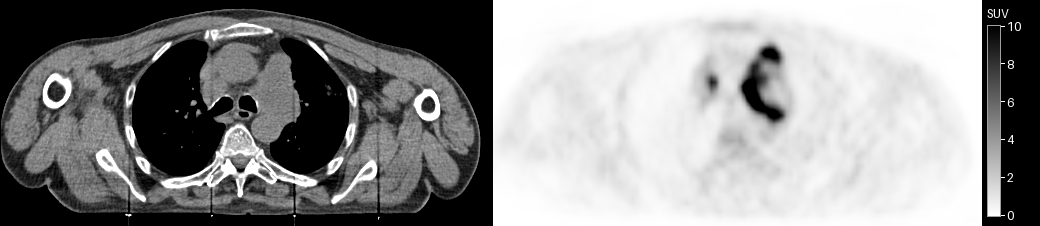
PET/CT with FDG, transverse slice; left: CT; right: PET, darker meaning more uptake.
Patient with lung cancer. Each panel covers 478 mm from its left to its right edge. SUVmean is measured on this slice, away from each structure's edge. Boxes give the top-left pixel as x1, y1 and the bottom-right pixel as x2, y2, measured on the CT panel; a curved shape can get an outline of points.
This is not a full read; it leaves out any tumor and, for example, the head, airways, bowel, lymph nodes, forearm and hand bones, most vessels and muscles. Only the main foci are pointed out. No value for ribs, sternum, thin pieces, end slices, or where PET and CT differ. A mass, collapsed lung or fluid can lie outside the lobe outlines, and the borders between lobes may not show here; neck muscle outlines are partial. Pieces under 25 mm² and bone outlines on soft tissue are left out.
Chest.
[{"structure": "left lower lobe", "location": "x1=271 y1=123 x2=337 y2=173", "uptake": "SUVmean 1.1"}, {"structure": "right lower lobe", "location": "outline 223,125 216,147 199,170 188,175 167,172 194,159"}, {"structure": "left upper lobe", "location": "x1=283 y1=40 x2=348 y2=144", "uptake": "SUVmean 0.9"}, {"structure": "right upper lobe", "location": "x1=134 y1=40 x2=222 y2=172", "uptake": "SUVmean 0.4"}, {"structure": "aorta", "location": "x1=218 y1=49 x2=257 y2=81 and x1=251 y1=114 x2=283 y2=142", "uptake": "SUVmean 1.6"}, {"structure": "left deep back muscles", "location": "x1=246 y1=179 x2=282 y2=196", "uptake": "SUVmean 0.9"}, {"structure": "right deep back muscles", "location": "x1=201 y1=179 x2=234 y2=196", "uptake": "SUVmean 1.0"}, {"structure": "left humerus", "location": "x1=414 y1=88 x2=439 y2=119", "uptake": "SUVmean 0.6"}, {"structure": "right humerus", "location": "x1=43 y1=72 x2=71 y2=107", "uptake": "SUVmean 0.7"}, {"structure": "left scapula", "location": "outline 370,158 376,162 374,175 370,179 359,180 341,198 333,202 332,198 350,185", "uptake": "SUVmean 1.2"}, {"structure": "right scapula", "location": "outline 100,147 108,150 144,199 136,197 129,184 117,172 107,170 99,163 96,152", "uptake": "SUVmean 1.2"}, {"structure": "sternum", "location": "x1=212 y1=23 x2=271 y2=40"}, {"structure": "vertebrae (parts of two levels)", "location": "x1=221 y1=123 x2=257 y2=155 and x1=246 y1=159 x2=276 y2=182 and x1=208 y1=160 x2=234 y2=185 and x1=235 y1=173 x2=247 y2=196", "uptake": "SUVmean 2.6"}, {"structure": "right ribs", "location": "x1=152 y1=43 x2=170 y2=61 and x1=126 y1=85 x2=134 y2=107 and x1=126 y1=126 x2=134 y2=147 and outline 218,152 222,160 207,181 182,187 167,187 163,184 166,180 202,171 213,163 and x1=137 y1=157 x2=150 y2=173"}, {"structure": "left ribs", "location": "x1=309 y1=42 x2=328 y2=61 and x1=348 y1=85 x2=356 y2=105 and x1=346 y1=125 x2=354 y2=147 and outline 260,150 269,161 298,176 314,180 314,184 303,185 278,178 258,159 and x1=326 y1=157 x2=342 y2=173"}]
An area of increased uptake lies in the chest, left of the midline, next to the left upper lobe and the aorta, covering x1=244 y1=41 x2=296 y2=125; peak above SUV 10, the top of the scale. A focus of increased uptake lies in the chest, right of the midline, next to the aorta, at x1=209 y1=60 x2=226 y2=103; peak SUV 9.0 in this picture.